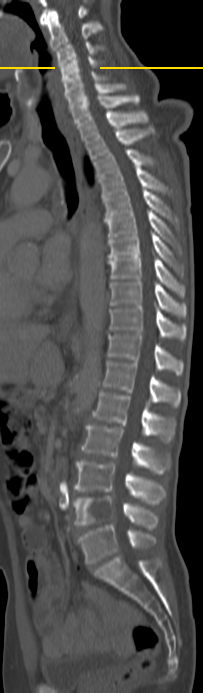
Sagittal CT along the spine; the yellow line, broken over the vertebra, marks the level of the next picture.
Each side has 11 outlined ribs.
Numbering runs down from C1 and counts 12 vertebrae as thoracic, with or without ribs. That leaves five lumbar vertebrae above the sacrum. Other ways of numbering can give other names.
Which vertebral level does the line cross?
The line crosses the C4 vertebral body.
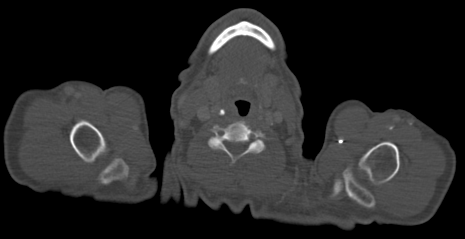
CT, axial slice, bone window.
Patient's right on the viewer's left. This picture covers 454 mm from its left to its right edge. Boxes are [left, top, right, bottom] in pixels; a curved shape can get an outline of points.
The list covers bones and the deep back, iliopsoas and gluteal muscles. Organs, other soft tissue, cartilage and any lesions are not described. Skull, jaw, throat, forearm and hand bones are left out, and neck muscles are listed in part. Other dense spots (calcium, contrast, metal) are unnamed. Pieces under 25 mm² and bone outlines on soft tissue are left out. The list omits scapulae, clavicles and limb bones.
| Structure | Location |
|---|---|
| C4 vertebra | [209, 123, 264, 163] |